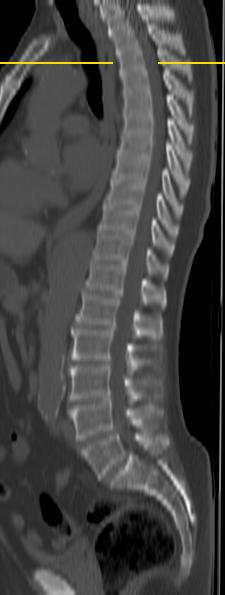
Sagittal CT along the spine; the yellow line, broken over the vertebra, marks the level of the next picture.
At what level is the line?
The line crosses the T3 vertebral body.
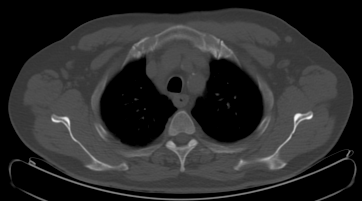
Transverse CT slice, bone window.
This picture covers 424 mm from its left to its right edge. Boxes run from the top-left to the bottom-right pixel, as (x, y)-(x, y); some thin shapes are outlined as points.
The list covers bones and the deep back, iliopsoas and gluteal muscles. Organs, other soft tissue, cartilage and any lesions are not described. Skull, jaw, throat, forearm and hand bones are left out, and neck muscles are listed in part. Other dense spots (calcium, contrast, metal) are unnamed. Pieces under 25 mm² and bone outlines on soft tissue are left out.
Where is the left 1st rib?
At (220, 43)-(237, 62).
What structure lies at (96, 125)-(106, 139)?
Right 3rd rib.
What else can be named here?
Part of T4: (189, 140)-(195, 143)
Right scapula: outline (52, 114) (68, 117) (73, 136) (94, 157) (112, 165) (124, 161) (127, 167) (99, 170) (87, 167) (89, 156) (72, 139) (62, 123) (51, 119)
T3 vertebra: (169, 111)-(194, 135) and outline (195, 142) (197, 143) (185, 156) (183, 170) (181, 170) (181, 162) (178, 155) (168, 148) (166, 144) (182, 147)
Left deep back muscles: (188, 148)-(211, 166)
Right 1st rib: (128, 50)-(140, 61)
Left 4th rib: (212, 147)-(236, 152)
Left 2nd rib: (258, 79)-(272, 106)
Left 3rd rib: (258, 118)-(268, 134)
Right deep back muscles: (152, 150)-(177, 168)
Left scapula: outline (307, 111) (312, 112) (312, 117) (297, 125) (280, 151) (285, 165) (271, 168) (263, 161) (251, 161) (237, 168) (234, 166) (241, 158) (263, 157) (272, 153) (291, 132) (295, 113)
Right 4th rib: (128, 150)-(147, 156)
Right 2nd rib: (91, 80)-(104, 109)
Sternum: (154, 25)-(205, 49)